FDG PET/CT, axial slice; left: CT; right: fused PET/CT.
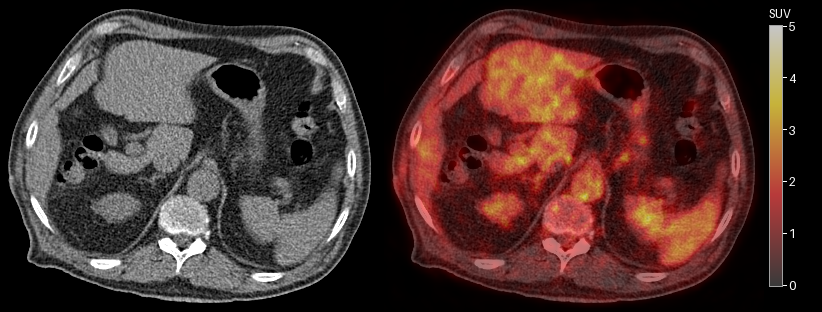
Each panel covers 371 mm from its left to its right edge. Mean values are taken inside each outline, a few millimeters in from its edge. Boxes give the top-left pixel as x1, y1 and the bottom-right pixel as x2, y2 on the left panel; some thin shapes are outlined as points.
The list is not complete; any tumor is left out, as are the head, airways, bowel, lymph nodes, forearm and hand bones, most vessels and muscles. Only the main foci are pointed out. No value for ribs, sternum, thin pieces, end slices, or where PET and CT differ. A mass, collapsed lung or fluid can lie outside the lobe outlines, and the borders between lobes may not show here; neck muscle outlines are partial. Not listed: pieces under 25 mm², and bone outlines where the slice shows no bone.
The slice passes through the abdomen.
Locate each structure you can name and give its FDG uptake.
Right adrenal gland: x1=143 y1=173 x2=165 y2=186. Right kidney x1=94 y1=192 x2=141 y2=220: SUVmean 2.3. The liver is at x1=94 y1=39 x2=216 y2=172 and outline 92,61 96,61 96,80 67,106 56,110 60,151 50,186 44,200 40,200 32,189 28,166 41,119 65,94 78,73, SUVmean 2.3. Spleen, x1=242 y1=189 x2=336 y2=265 and x1=335 y1=167 x2=341 y2=175, SUVmean 2.5. The stomach is at outline 223,63 250,67 264,84 261,112 264,154 256,165 249,160 248,123 242,112 215,94 207,82 188,88 192,76, SUVmean 0.8. The aorta is at x1=188 y1=169 x2=219 y2=200, SUVmean 2.4. The inferior vena cava is at x1=154 y1=155 x2=179 y2=172, SUVmean 2.1. Portal and splenic vein at x1=126 y1=141 x2=144 y2=154 and x1=272 y1=178 x2=288 y2=197. Left deep back muscles x1=185 y1=256 x2=244 y2=288: SUVmean 0.7. Right deep back muscles x1=125 y1=250 x2=174 y2=279: SUVmean 0.8. Vertebrae (parts of two levels): x1=162 y1=238 x2=174 y2=246 and x1=191 y1=238 x2=205 y2=246 and outline 160,243 163,246 173,247 180,252 189,249 204,249 186,257 177,271 175,256 162,249. Right ribs: x1=58 y1=61 x2=74 y2=82 and x1=28 y1=121 x2=37 y2=145 and x1=31 y1=196 x2=50 y2=228 and x1=89 y1=260 x2=119 y2=268. The left ribs are at x1=337 y1=99 x2=344 y2=108 and x1=348 y1=150 x2=354 y2=174 and x1=328 y1=207 x2=348 y2=240 and x1=254 y1=273 x2=284 y2=280.